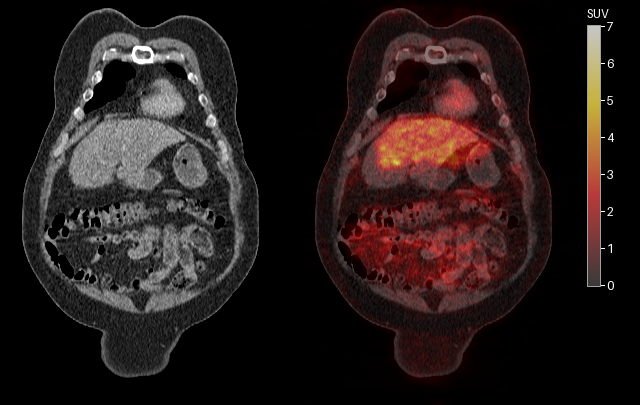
[18F]FDG PET/CT, coronal reformat; left: CT; right: fused PET/CT.
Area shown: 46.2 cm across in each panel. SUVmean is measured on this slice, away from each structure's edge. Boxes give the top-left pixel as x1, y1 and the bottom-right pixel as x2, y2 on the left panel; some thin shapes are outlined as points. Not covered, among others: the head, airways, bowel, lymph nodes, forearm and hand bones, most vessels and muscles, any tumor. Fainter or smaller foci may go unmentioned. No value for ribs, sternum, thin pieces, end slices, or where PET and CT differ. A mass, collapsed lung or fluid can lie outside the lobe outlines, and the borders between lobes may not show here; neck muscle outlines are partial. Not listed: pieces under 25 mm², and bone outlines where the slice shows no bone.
The plane lies in the front part of the trunk.
Structures:
Liver: x1=68 y1=120 x2=184 y2=186; SUVmean 2.5
Right middle lobe: x1=85 y1=84 x2=124 y2=111; SUVmean 0.2, well below the liver
Left upper lobe: x1=167 y1=66 x2=184 y2=78
Right upper lobe: x1=97 y1=62 x2=133 y2=85; SUVmean 0.4, well below the liver
Stomach: x1=172 y1=144 x2=206 y2=186 and x1=125 y1=169 x2=163 y2=188; SUVmean 0.9, well below the liver
Right ventricle: x1=142 y1=81 x2=184 y2=115; SUVmean 1.7, below the liver
Sternum: x1=131 y1=45 x2=153 y2=63
Right ribs: x1=101 y1=52 x2=106 y2=57 and x1=92 y1=71 x2=99 y2=81 and x1=84 y1=92 x2=92 y2=98
Left ribs: x1=187 y1=73 x2=196 y2=81 and x1=199 y1=96 x2=206 y2=104 and x1=208 y1=116 x2=215 y2=123